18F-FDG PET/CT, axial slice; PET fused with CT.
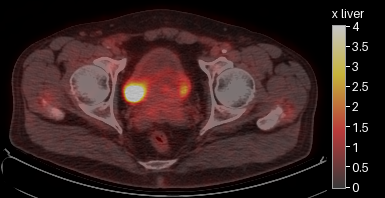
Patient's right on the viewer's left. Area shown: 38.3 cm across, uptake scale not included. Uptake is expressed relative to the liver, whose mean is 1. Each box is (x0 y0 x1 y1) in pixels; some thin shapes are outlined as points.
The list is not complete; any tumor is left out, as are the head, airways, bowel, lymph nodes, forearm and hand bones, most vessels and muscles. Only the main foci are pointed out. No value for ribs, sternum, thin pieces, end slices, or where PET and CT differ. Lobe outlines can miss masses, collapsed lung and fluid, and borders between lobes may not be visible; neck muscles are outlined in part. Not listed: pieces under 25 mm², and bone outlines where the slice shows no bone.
Pelvis.
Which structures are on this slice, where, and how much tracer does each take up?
[{"structure": "urinary bladder", "location": "(124 48 190 103)", "uptake": "peak above 4 times the liver's mean, the top of the scale"}, {"structure": "left external iliac or femoral artery", "location": "(220 43 230 52)"}, {"structure": "right external iliac or femoral artery", "location": "(103 41 112 48)"}, {"structure": "left external iliac or femoral vein", "location": "(210 47 219 57)"}, {"structure": "right external iliac or femoral vein", "location": "(111 46 119 55)"}, {"structure": "left gluteus maximus", "location": "(182 127 296 170)", "uptake": "mean uptake 0.2 times the liver's"}, {"structure": "right gluteus maximus", "location": "(27 118 136 171)", "uptake": "mean uptake 0.3 times the liver's"}, {"structure": "right gluteus medius", "location": "(21 70 48 116)", "uptake": "mean uptake 0.5 times the liver's"}, {"structure": "left gluteus minimus", "location": "(265 81 277 104)"}, {"structure": "right gluteus minimus", "location": "(45 89 60 106)"}, {"structure": "left iliopsoas", "location": "(228 47 268 66)", "uptake": "mean uptake 0.3 times the liver's"}, {"structure": "right iliopsoas", "location": "(62 41 104 57)", "uptake": "mean uptake 0.4 times the liver's"}, {"structure": "left hip bone around the acetabulum", "location": "(200 57 244 133)", "uptake": "mean uptake 0.4 times the liver's"}, {"structure": "right hip bone around the acetabulum", "location": "(80 57 125 130)", "uptake": "mean uptake 0.4 times the liver's"}, {"structure": "coccyx or lowest sacrum", "location": "(136 159 178 168)"}, {"structure": "left femur", "location": "(215 68 255 108) and (258 106 283 128)", "uptake": "mean uptake 0.1 times the liver's"}, {"structure": "right femur", "location": "(70 65 109 104) and (51 108 61 116)", "uptake": "mean uptake 0.2 times the liver's"}]
On PET there is increased uptake at (124 82 146 102) and (181 85 186 94), in or next to the urinary bladder (brightest of these: peak above 4 times the liver's mean, the top of the scale).